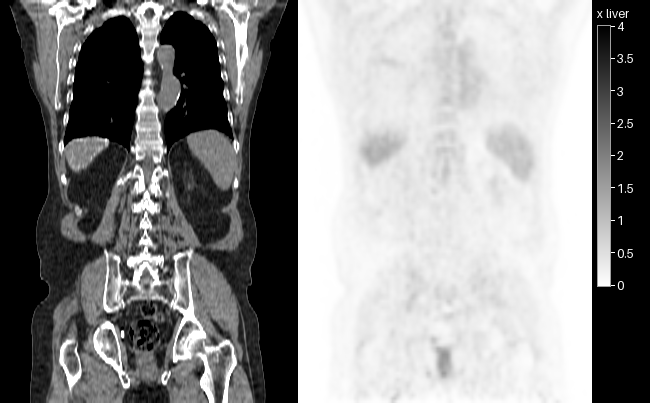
PET/CT with FDG, coronal view; left: CT; right: PET, darker meaning more uptake.
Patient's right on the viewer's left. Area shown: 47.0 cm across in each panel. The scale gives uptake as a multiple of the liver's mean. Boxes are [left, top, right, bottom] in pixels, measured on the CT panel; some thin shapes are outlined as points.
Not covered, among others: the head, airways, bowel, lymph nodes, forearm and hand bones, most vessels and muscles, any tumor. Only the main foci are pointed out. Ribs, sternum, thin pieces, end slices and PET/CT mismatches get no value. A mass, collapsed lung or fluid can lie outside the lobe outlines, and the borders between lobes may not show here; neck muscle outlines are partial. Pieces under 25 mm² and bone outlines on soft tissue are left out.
The plane lies in the back part of the trunk.
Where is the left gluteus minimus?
Outline 200,312 202,312 202,315 205,316 215,328 217,334 215,340 210,333 207,333 201,324 199,318.
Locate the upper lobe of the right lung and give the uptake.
At [79, 16, 140, 65]; about 0.3 x liver.
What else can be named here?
Spleen: [186, 131, 235, 190]; about 0.8 x liver
Left femur: [188, 334, 235, 402]; about 0.2 x liver
Lower lobe of the right lung: [64, 59, 142, 149]; about 0.3 x liver
Liver: [65, 137, 108, 171]; here 1.1 times the whole liver's mean
Left scapula: outline 212,0 232,0 238,9 248,9 245,28 247,58 240,75 242,84 241,102 237,102 236,99 238,69 235,28 225,9 215,8 212,5; about 0.3 x liver
Sacrum: [118, 262, 175, 305]; about 0.4 x liver
Right ribs: [102, 9, 128, 18] and [85, 25, 92, 33] and [74, 44, 79, 52] and [69, 59, 74, 68] and [67, 75, 73, 83] and [67, 94, 71, 102] and [64, 116, 67, 124] and [59, 141, 62, 152] and [132, 147, 134, 152] and [118, 172, 130, 183] and [61, 175, 65, 183]
Right paraspinal muscles: [116, 197, 137, 258] and [127, 0, 139, 5]; about 0.3 x liver
Left clavicle: [197, 0, 207, 5]
Left iliac bone and acetabulum: [173, 250, 205, 361]; about 0.4 x liver
Left ischiopubic ramus and ischium: [162, 372, 169, 383]
Vertebrae (parts of 16 levels): [147, 0, 151, 2] and [137, 3, 163, 11] and [134, 9, 161, 30] and [140, 31, 157, 46] and [142, 44, 154, 58] and [146, 59, 151, 61] and [146, 81, 149, 83] and [142, 87, 151, 93] and [138, 94, 156, 108] and [137, 109, 158, 127] and [135, 128, 161, 146] and [135, 147, 162, 161] and [132, 166, 143, 190] and [153, 166, 161, 180] and [132, 181, 137, 193] and [151, 184, 153, 190] and [155, 184, 161, 196] and [136, 191, 153, 211] and [165, 194, 168, 196] and [132, 203, 135, 211] and [156, 203, 158, 211] and [140, 212, 151, 230] and [140, 231, 153, 246] and [131, 247, 158, 265]; about 0.7 x liver
Right gluteus medius: [77, 256, 105, 308] and [71, 306, 75, 315]; about 0.3 x liver
Right iliac bone, acetabulum and ischium: [93, 322, 129, 386]; about 0.3 x liver
Right femur: [59, 341, 80, 390]; about 0.2 x liver
Right gluteus maximus: [55, 300, 66, 327]
Left humerus: [233, 0, 257, 8]; about 0.1 x liver
Right clavicle: [77, 0, 95, 8]
Right humerus: [42, 0, 58, 5]
Upper lobe of the left lung: [160, 12, 223, 86]; about 0.3 x liver
Left paraspinal muscles: [154, 200, 175, 255]
Left gluteus medius: [192, 259, 237, 336]; about 0.3 x liver
Left ribs: [191, 9, 202, 18] and [164, 12, 172, 18] and [208, 25, 216, 33] and [217, 41, 223, 49] and [219, 56, 225, 65] and [222, 72, 226, 80] and [224, 91, 229, 99] and [228, 112, 232, 124] and [234, 141, 238, 152] and [164, 169, 169, 174] and [235, 178, 237, 186]
Lower lobe of the left lung: [165, 66, 232, 149]; about 0.3 x liver
Aorta: [157, 47, 179, 111]; about 0.8 x liver
Right scapula: outline 59,0 67,0 69,6 77,6 79,3 80,6 83,6 84,11 81,18 72,21 71,24 65,24 61,28 58,37 57,99 59,108 56,108 58,25 56,19 49,15 49,9 50,6 56,6; about 0.4 x liver
Right iliac bone: [103, 250, 120, 311]; about 0.6 x liver